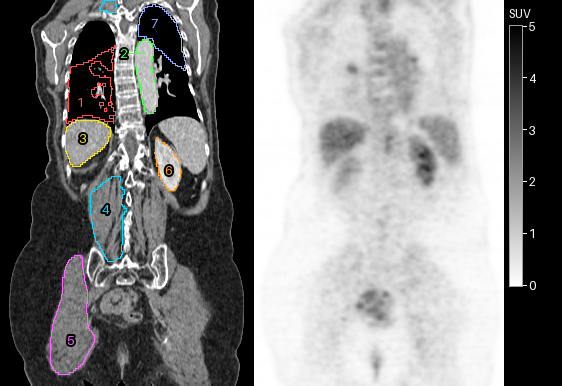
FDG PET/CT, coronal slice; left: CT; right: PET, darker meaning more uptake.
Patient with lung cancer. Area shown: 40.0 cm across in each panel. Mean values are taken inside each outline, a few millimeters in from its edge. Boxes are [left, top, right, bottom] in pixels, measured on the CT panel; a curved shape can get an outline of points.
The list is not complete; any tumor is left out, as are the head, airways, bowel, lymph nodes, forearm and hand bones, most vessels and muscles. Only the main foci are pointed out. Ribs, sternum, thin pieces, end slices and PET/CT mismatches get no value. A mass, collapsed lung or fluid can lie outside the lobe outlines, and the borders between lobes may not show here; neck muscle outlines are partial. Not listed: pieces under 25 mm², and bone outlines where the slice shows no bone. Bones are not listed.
The plane lies in the back part of the trunk.
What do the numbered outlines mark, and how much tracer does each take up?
1: right lower lobe, SUVmean about 0.8
2: aorta, SUVmean about 1.9
3: liver, SUVmean about 2.5
4: right deep back muscles, SUVmean about 0.8
5: right gluteus maximus, SUVmean about 0.6
6: left kidney, SUVmean about 2.8
7: left upper lobe, SUVmean about 0.6
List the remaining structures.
Left lower lobe: outline 155,49 160,51 172,64 186,71 188,91 192,97 198,119 186,113 165,115 162,119 155,119 154,125 147,132 146,118 160,110 158,104 162,95 160,86 165,81 165,75 168,74 163,65 164,56 156,53; SUVmean about 0.8
Right upper lobe: [71, 21, 115, 65]; SUVmean about 0.6
Spleen: [158, 116, 206, 173]; SUVmean about 1.8
Left deep back muscles: [131, 180, 164, 259] and [123, 0, 140, 8]; SUVmean about 0.8
Left gluteus maximus: [162, 266, 206, 385]; SUVmean about 0.6
Left gluteus medius: [168, 249, 180, 273]
Increased uptake in or close to the left kidney lies at [166, 154, 169, 156] and [171, 167, 173, 170]; highest among them: peak SUV 4.2 in this picture.